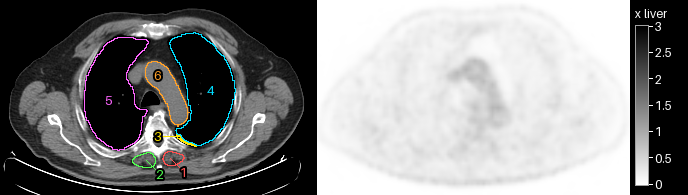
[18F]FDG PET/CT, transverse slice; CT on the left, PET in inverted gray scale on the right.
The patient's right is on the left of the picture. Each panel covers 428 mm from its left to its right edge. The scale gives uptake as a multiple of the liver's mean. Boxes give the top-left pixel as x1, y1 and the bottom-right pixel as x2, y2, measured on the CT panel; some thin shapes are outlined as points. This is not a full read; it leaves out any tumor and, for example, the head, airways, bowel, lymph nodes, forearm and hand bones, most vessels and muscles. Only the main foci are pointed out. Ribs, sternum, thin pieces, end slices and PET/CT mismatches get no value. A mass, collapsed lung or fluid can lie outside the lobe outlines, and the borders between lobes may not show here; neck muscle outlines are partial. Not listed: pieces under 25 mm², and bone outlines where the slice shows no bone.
The slice passes through the chest.
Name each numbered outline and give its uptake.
1: left deep back muscles, mean uptake 0.3 times the liver's
2: right deep back muscles, mean uptake 0.3 times the liver's
3: left lower lobe
4: left upper lobe, mean uptake 0.2 times the liver's
5: right upper lobe, mean uptake 0.2 times the liver's
6: aorta, mean uptake 0.7 times the liver's
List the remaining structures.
Left scapula: outline 258,113 264,115 264,120 262,122 257,122 253,125 250,136 238,146 230,150 225,155 224,160 213,161 215,158 223,155 227,151 235,147 250,134 253,117
Right scapula: outline 49,115 56,115 60,120 62,134 70,142 78,146 87,156 97,160 99,164 85,163 84,155 76,146 69,143 61,135 60,127 50,123 48,120
Sternum: x1=145 y1=23 x2=166 y2=38
Vertebrae (parts of two levels): x1=146 y1=112 x2=168 y2=133 and outline 149,134 156,134 151,140 156,147 162,145 164,138 161,134 165,134 167,140 181,150 168,148 159,157 149,150 137,154 136,150 147,141; mean uptake 0.6 times the liver's
Right ribs: outline 94,52 87,69 80,94 79,78 84,66 and x1=77 y1=108 x2=85 y2=129 and outline 143,135 145,139 140,145 115,157 97,152 89,143 93,142 114,152 122,152 134,145
Left ribs: x1=209 y1=36 x2=233 y2=65 and x1=234 y1=91 x2=240 y2=111 and x1=215 y1=125 x2=231 y2=145 and x1=169 y1=132 x2=184 y2=147